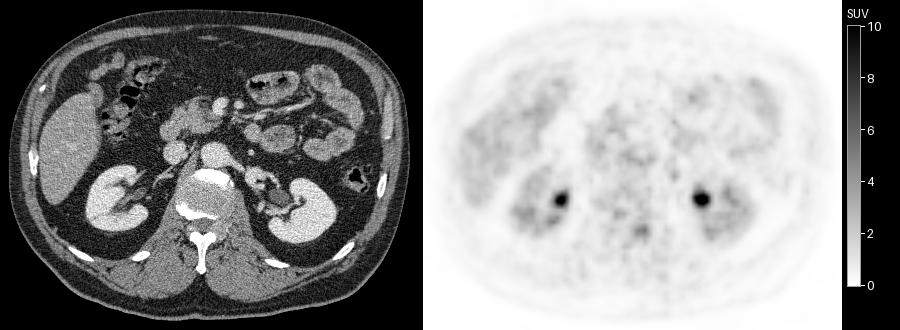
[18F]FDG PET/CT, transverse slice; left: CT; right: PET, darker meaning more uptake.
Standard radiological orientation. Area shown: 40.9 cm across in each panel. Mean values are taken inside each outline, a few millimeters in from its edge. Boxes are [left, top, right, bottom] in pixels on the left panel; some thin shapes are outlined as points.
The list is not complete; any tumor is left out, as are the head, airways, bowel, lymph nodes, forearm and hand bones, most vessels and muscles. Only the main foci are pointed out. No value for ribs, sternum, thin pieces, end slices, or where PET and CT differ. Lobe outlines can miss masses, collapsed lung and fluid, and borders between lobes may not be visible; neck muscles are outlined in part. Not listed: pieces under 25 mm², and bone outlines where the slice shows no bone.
Abdomen.
Outlined structures:
- Left kidney: [268, 178, 336, 243]; SUVmean 2.5
- Right kidney: [86, 166, 147, 231]; SUVmean 2.7
- Liver: [38, 93, 99, 203]; SUVmean 2.0
- Pancreas: [172, 100, 217, 132]; SUVmean 1.8
- Aorta: [202, 143, 230, 166]; SUVmean 2.2
- Inferior vena cava: [163, 141, 185, 163]; SUVmean 2.4
- Left deep back muscles: [209, 243, 287, 297]; SUVmean 1.0
- Right deep back muscles: [114, 243, 194, 294]; SUVmean 0.9
- Left psoas: [234, 193, 247, 226]
- Right psoas: [162, 203, 176, 228]; SUVmean 0.9
- Vertebrae (parts of two levels): [195, 169, 229, 185] and [178, 208, 202, 219] and [190, 232, 215, 273]
- Right ribs: [29, 152, 37, 172] and [69, 247, 91, 260] and [132, 251, 148, 260]
- Left ribs: [377, 173, 385, 196] and [334, 243, 353, 259] and [266, 260, 288, 266]
Increased uptake in or close to the left kidney lies at [269, 187, 288, 209]; peak above SUV 10, the top of the scale. Increased uptake in or close to the right kidney lies at [125, 217, 135, 223] and [129, 190, 145, 208]; highest among them: peak above SUV 10, the top of the scale.
There is a focus of increased uptake in the abdomen, near the midline, next to the spine (peak SUV 5.4 in this picture), at [213, 226, 224, 234]. At the edge of a vertebra, degenerative change or muscle can take up FDG; infection, inflammation or a tumor can look the same.